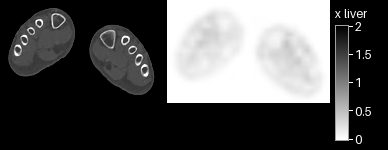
[18F]FDG PET/CT, axial slice (bone window); CT on the left, PET in inverted gray scale on the right.
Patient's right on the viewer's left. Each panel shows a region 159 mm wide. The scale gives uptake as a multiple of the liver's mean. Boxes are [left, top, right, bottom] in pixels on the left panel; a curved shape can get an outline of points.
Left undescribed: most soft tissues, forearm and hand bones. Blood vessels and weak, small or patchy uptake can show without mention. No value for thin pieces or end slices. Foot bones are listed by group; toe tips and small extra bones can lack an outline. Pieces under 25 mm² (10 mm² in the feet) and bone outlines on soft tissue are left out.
The slice passes through the ankles or feet.
[{"structure": "left metatarsal bones", "location": "outline 122,35 128,35 131,44 136,46 144,57 144,62 148,66 148,76 143,76 135,65 134,55 128,53 125,45 120,44 and [100, 29, 116, 48]", "uptake": "mean uptake 0.1 times the liver's"}, {"structure": "right metatarsal bones", "location": "outline 36,19 42,19 44,22 41,27 36,28 32,36 28,37 28,42 22,48 21,54 16,56 14,46 20,42 20,37 29,26 34,24 and [49, 12, 64, 28]"}]